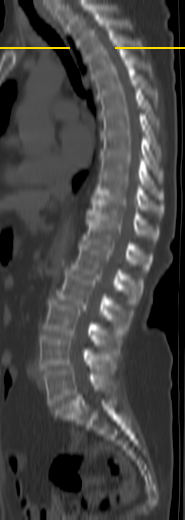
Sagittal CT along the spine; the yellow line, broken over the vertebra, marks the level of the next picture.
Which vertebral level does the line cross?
The line crosses the T3 vertebral body.
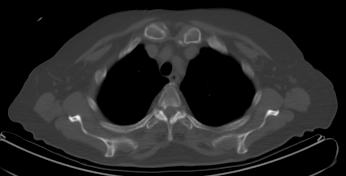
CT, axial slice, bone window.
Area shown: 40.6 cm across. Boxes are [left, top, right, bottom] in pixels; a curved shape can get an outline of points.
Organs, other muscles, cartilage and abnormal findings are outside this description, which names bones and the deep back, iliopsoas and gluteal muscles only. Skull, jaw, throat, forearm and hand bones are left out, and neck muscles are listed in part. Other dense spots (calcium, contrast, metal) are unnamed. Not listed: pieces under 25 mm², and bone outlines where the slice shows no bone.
Anatomy:
T3 vertebra: [158, 84, 180, 107] and [163, 119, 176, 139]
Part of T4: [146, 111, 166, 127] and [172, 111, 191, 128]
Left 1st rib: [208, 37, 226, 54]
Left 2nd rib: [243, 64, 253, 76]
Left 3rd rib: [253, 91, 260, 105]
Left 4th rib: [221, 116, 248, 130] and [182, 107, 209, 129]
Right 1st rib: [119, 39, 139, 58]
Right 2nd rib: [95, 69, 104, 83]
Right 3rd rib: [88, 98, 96, 110]
Right 4th rib: outline 157,105 156,112 145,125 127,132 109,129 101,124 104,122 116,126 133,125 149,115
Left clavicle: [180, 28, 201, 43]
Right clavicle: [144, 24, 165, 39]
Left scapula: outline 268,109 277,110 278,113 267,116 256,131 247,135 245,152 238,152 237,141 231,137 223,138 214,146 212,144 215,139 223,135 239,134 257,127
Right scapula: outline 77,114 80,115 88,132 108,138 129,136 134,144 121,142 111,156 106,156 105,144 85,133 77,121 72,122 69,119 69,116
Left deep back muscles: [173, 123, 193, 138]
Right deep back muscles: [146, 122, 166, 139]